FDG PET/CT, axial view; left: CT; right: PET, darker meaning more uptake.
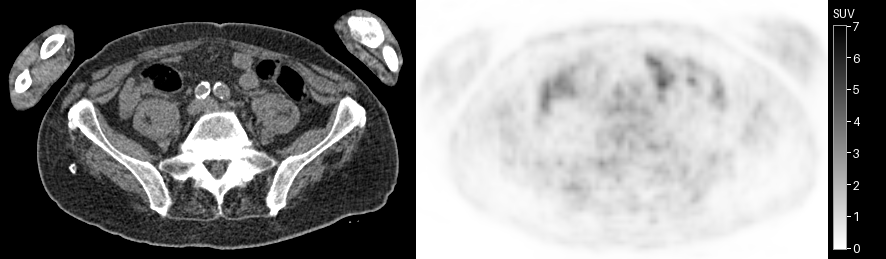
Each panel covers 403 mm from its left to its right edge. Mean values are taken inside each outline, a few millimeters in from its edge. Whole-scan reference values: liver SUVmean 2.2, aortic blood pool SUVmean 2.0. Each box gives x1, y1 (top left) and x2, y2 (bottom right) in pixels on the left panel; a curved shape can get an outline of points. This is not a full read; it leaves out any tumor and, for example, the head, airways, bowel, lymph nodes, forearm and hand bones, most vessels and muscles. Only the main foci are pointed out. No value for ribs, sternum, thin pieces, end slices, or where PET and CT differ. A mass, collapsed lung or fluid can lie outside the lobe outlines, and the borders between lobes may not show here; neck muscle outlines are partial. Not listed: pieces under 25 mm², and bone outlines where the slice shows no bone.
Pelvis.
Left common iliac artery: x1=214 y1=82 x2=229 y2=99. The right common iliac artery is at x1=195 y1=82 x2=209 y2=99. The left iliac vein is at x1=203 y1=99 x2=220 y2=110. The right iliac vein is at x1=187 y1=100 x2=200 y2=116. Left deep back muscles x1=227 y1=191 x2=260 y2=219: SUVmean 0.8. Right deep back muscles x1=177 y1=190 x2=213 y2=221: SUVmean 0.8. Right gluteus maximus: x1=134 y1=205 x2=145 y2=210. Left gluteus medius, outline 354,129 359,133 359,142 350,161 339,169 329,167 319,181 294,195 292,185 298,174, SUVmean 0.5. The right gluteus medius is at outline 80,140 96,145 113,162 133,174 142,186 143,196 123,189 106,176 93,173 78,155, SUVmean 0.8. Left psoas, x1=252 y1=94 x2=296 y2=136, SUVmean 0.8. Left iliacus outline 335,106 336,116 325,138 302,152 284,150 301,134 322,125: SUVmean 0.6. The right psoas is at x1=134 y1=99 x2=179 y2=141, SUVmean 0.8. The right iliacus is at outline 100,119 118,133 142,145 148,151 148,156 140,158 130,155 113,144 104,135, SUVmean 0.7. The left ilium is at outline 346,96 365,111 362,127 352,128 306,162 288,186 285,205 276,215 270,215 266,197 281,163 287,157 310,151 329,135 340,100, SUVmean 1.1. Right ilium outline 81,99 91,102 103,135 118,151 148,162 162,177 171,200 165,216 150,207 149,196 140,180 122,162 92,141 77,125 69,127 67,114: SUVmean 1.2. Sacrum x1=160 y1=146 x2=276 y2=202: SUVmean 1.4. Vertebra x1=183 y1=113 x2=249 y2=147: SUVmean 1.8.
Further areas of uptake in the abdomen or pelvis: x1=243 y1=80 x2=249 y2=85; peak SUV 4.6 in this picture.